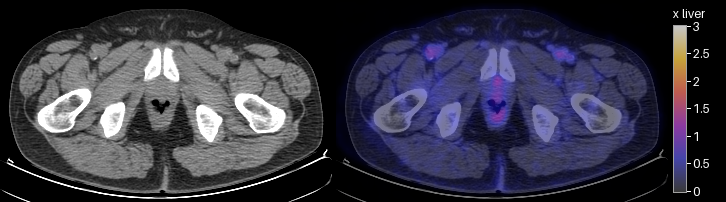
18F-FDG PET/CT, axial view; left: CT; right: fused PET/CT.
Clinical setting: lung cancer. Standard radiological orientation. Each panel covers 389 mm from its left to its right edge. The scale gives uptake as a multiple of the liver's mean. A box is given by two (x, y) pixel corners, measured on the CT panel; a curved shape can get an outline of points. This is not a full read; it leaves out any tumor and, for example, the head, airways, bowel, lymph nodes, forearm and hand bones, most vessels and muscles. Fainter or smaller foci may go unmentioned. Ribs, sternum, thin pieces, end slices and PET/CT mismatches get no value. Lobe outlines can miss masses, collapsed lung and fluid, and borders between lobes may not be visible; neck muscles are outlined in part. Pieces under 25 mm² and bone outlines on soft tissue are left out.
The slice passes through the pelvis.
On this slice:
Right femoral artery: (93, 46)-(97, 50)
Left gluteus maximus: (177, 136)-(288, 174); mean uptake 0.2 times the liver's
Right gluteus maximus: (51, 136)-(149, 176); mean uptake 0.2 times the liver's
Left iliopsoas: (238, 62)-(261, 90); mean uptake 0.3 times the liver's
Right iliopsoas: (62, 55)-(88, 84); mean uptake 0.3 times the liver's
Left ischium: (197, 105)-(221, 141); mean uptake 0.4 times the liver's
Left pubic body: (163, 48)-(178, 81); mean uptake 0.4 times the liver's
Right ischium: (100, 103)-(124, 136); mean uptake 0.4 times the liver's
Right pubic body: (144, 49)-(160, 80); mean uptake 0.4 times the liver's
Left femur: (235, 93)-(285, 132); mean uptake 0.2 times the liver's
Right femur: (38, 87)-(91, 132); mean uptake 0.2 times the liver's